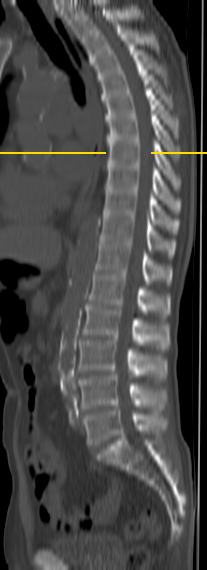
The yellow line on this side view shows where the following axial slice lies.
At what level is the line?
The slice is at T8.
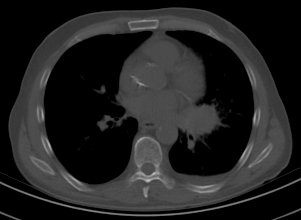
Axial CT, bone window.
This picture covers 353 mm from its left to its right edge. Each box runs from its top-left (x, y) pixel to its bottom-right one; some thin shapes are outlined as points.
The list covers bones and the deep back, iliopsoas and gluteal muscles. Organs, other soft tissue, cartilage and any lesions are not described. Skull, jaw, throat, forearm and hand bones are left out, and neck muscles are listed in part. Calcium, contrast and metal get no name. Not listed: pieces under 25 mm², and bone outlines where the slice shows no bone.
Structures:
- Part of T7: (143, 186) to (148, 196)
- T8: (125, 137) to (174, 188)
- Left rib 4: (207, 30) to (220, 40)
- Left rib 5: (246, 67) to (256, 88)
- Left rib 6: (253, 109) to (259, 127)
- Left rib 7: (239, 144) to (252, 168)
- Left rib 8: (184, 184) to (219, 192)
- Right rib 4: (70, 37) to (78, 44)
- Right rib 5: (40, 70) to (49, 88)
- Right rib 6: (37, 107) to (43, 123)
- Right rib 7: (41, 137) to (52, 155)
- Right rib 8: (62, 173) to (91, 191)
- Sternum: (128, 19) to (159, 30)
- Left scapula: (249, 143) to (272, 166)
- Right scapula: (30, 156) to (54, 174)
- Left paraspinal muscles: (150, 183) to (185, 200)
- Right paraspinal muscles: (110, 183) to (141, 199)